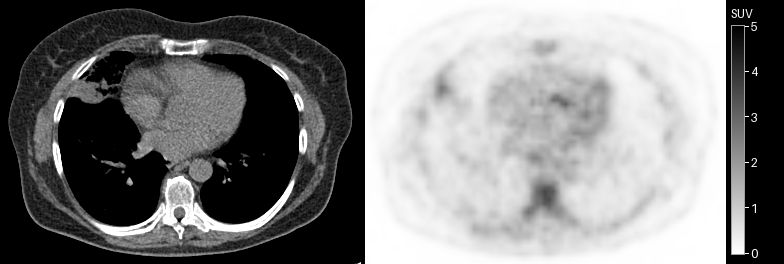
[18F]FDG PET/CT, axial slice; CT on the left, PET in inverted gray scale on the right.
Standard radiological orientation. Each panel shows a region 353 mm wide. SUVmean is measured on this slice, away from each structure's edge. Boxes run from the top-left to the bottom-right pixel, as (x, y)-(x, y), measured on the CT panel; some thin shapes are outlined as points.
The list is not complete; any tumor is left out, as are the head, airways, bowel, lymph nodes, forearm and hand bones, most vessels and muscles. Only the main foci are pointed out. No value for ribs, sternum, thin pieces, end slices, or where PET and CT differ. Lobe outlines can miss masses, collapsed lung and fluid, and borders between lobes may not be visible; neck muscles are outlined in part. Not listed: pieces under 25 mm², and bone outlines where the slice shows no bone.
Thoracic level.
| Structure | Location | Uptake |
|---|---|---|
| left lower lobe | (201, 126)-(297, 222) | SUVmean about 0.6 |
| right lower lobe | (58, 99)-(165, 226) | SUVmean about 0.7 |
| right middle lobe | (84, 51)-(133, 94) | SUVmean about 0.4 |
| left upper lobe | (206, 54)-(297, 141) | SUVmean about 0.4 |
| myocardium | outline (221, 74) (239, 77) (245, 83) (248, 96) (239, 125) (225, 136) (218, 136) (214, 131) (234, 113) (237, 105) (234, 88) (223, 85) (207, 105) (191, 101) (192, 96) | SUVmean about 1.8 |
| left atrium | (144, 122)-(213, 158) | SUVmean about 1.4 |
| right atrium | (121, 73)-(163, 125) | SUVmean about 1.3 |
| left ventricle | (186, 86)-(236, 130) | SUVmean about 1.8 |
| right ventricle | (151, 62)-(219, 98) | SUVmean about 1.2 |
| aorta | (189, 159)-(213, 181) and (166, 100)-(183, 121) | SUVmean about 1.5 |
| left deep back muscles | (184, 227)-(219, 242) | SUVmean about 0.9 |
| right deep back muscles | (144, 227)-(176, 244) | SUVmean about 1.1 |
| sternum | (165, 41)-(199, 54) | - |
| vertebrae (parts of two levels) | (163, 177)-(207, 230) and (169, 223)-(183, 238) | SUVmean about 3.0 |
| right ribs | (72, 57)-(94, 79) and (54, 100)-(62, 122) and (54, 143)-(62, 176) and outline (162, 203) (165, 209) (163, 215) (153, 227) (143, 232) (115, 235) (95, 224) (112, 228) (138, 225) (152, 217) | - |
| left ribs | (274, 66)-(288, 79) and (294, 94)-(302, 110) and (298, 130)-(305, 153) and outline (292, 182) (279, 209) (264, 224) (253, 229) (212, 229) (194, 213) (196, 203) (215, 222) (224, 225) (253, 222) (274, 206) | - |